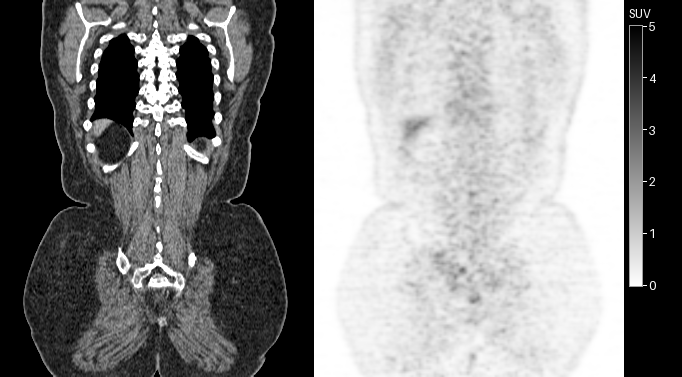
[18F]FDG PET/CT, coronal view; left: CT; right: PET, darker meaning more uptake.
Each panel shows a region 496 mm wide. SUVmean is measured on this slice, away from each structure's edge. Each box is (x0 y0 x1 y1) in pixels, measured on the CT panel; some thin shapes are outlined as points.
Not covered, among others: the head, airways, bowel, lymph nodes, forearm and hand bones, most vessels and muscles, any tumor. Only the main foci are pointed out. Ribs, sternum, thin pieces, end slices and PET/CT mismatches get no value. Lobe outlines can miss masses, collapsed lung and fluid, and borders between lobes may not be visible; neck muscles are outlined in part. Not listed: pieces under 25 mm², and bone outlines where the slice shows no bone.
The plane lies in the back part of the trunk.
The liver is at (92 120 111 136). The left lower lobe is at (175 36 214 138), SUVmean about 0.6. Right lower lobe, (92 47 138 130), SUVmean about 0.6. Right upper lobe at (107 34 131 48). Left deep back muscles (161 124 203 265) and (158 0 178 37) and (165 116 167 119): SUVmean about 0.9. Right deep back muscles (113 126 154 265) and (132 2 152 37): SUVmean about 0.9. Left gluteus maximus, (171 263 230 368), SUVmean about 0.7. Right gluteus maximus, (76 249 143 367), SUVmean about 0.7. Left ilium at (188 251 195 267). Right ilium, (115 248 128 273), SUVmean about 1.4. Sacrum and coccyx, outline 157,253 161,255 162,263 181,274 184,284 180,290 175,284 175,276 168,273 163,275 170,284 160,284 159,286 148,284 153,274 164,273 164,268 158,263 150,268 149,275 145,275 140,279 140,286 133,286 131,278 134,268 142,268 145,264 153,263 153,257 and (159 319 164 323), SUVmean about 1.4. Left scapula: outline 232,6 234,10 226,26 233,60 233,74 230,80 228,76 230,53 226,44 225,32 219,25 214,25 213,23 212,25 207,25 204,19 209,23 222,23 228,16 229,9. The right scapula is at outline 76,4 79,4 81,14 88,23 100,23 101,21 107,21 109,17 110,21 106,25 104,23 95,23 87,30 87,37 84,39 78,58 79,80 76,78 76,62 81,39 84,37 85,26 77,12. Vertebrae (parts of 16 levels), (152 8 156 14) and (153 21 156 27) and (152 30 158 38) and (138 34 145 42) and (167 34 174 42) and (146 39 165 50) and (141 49 172 61) and (145 60 153 67) and (159 60 167 70) and (145 71 153 82) and (159 71 168 87) and (145 84 170 104) and (140 105 174 121) and (168 118 174 127) and (141 120 147 127) and (155 124 159 134) and (156 143 159 153) and (157 159 161 172) and (154 176 159 190) and (156 197 159 205) and (157 227 158 232) and (156 242 161 250), SUVmean about 1.4. The right ribs are at (112 23 125 29) and (128 32 137 40) and (99 36 110 42) and (135 45 141 53) and (94 49 100 59) and (138 58 143 67) and (90 64 96 74) and (140 71 144 80) and (90 81 94 89) and (139 84 144 95) and (87 99 93 108) and (136 99 142 110) and (133 118 139 125) and (83 120 89 130) and (129 141 138 153) and (87 144 92 151) and (103 165 114 172). The left ribs are at (187 24 197 29) and (175 34 183 40) and (198 34 210 42) and (171 45 178 53) and (208 45 214 53) and (169 58 174 67) and (212 58 218 68) and (169 69 175 82) and (214 75 219 85) and (170 84 177 95) and (215 92 220 104) and (173 99 180 110) and (215 113 221 123) and (176 118 185 125) and (214 137 220 145) and outline 183,144 187,144 198,154 205,156 208,159 207,162 201,162 197,158 190,157 184,149.